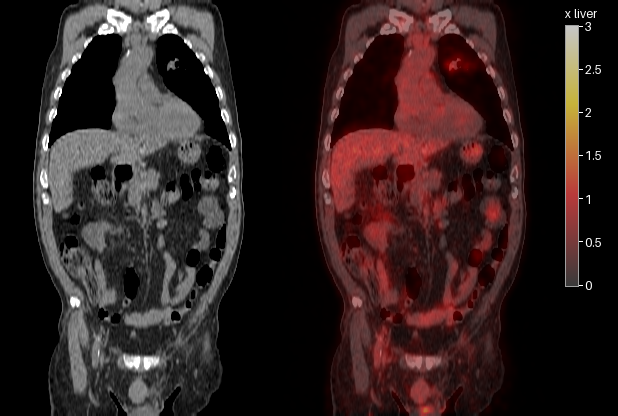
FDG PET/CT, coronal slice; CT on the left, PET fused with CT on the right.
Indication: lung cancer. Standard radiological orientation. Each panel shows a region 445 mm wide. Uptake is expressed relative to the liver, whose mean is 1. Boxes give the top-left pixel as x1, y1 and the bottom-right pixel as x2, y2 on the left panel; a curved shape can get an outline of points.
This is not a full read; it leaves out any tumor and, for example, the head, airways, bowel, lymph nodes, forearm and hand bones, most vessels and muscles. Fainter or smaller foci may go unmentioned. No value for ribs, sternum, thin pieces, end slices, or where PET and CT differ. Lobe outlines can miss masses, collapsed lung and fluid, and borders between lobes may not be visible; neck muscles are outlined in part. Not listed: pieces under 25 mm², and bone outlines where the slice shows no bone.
The plane lies in the front part of the trunk.
Anatomy and uptake:
- Gallbladder: x1=72 y1=172 x2=90 y2=193; mean uptake 0.5 times the liver's
- Liver: x1=48 y1=128 x2=163 y2=212; here 0.9 times the whole liver's mean
- Left lower lobe: x1=205 y1=116 x2=230 y2=149
- Right lower lobe: x1=48 y1=131 x2=64 y2=146
- Right middle lobe: x1=51 y1=94 x2=114 y2=130; mean uptake 0.2 times the liver's
- Left upper lobe: x1=156 y1=34 x2=220 y2=124; mean uptake 0.2 times the liver's
- Right upper lobe: x1=62 y1=34 x2=121 y2=96; mean uptake 0.2 times the liver's
- Pancreas: x1=128 y1=169 x2=158 y2=205; mean uptake 0.6 times the liver's
- Stomach: x1=178 y1=141 x2=200 y2=165 and x1=116 y1=160 x2=145 y2=180; mean uptake 0.8 times the liver's
- Myocardium: outline 163,97 177,97 178,100 184,100 185,103 189,103 192,106 200,119 199,130 193,134 193,137 178,137 177,140 174,140 173,137 167,137 166,133 158,130 153,121 153,116 157,103; mean uptake 0.7 times the liver's
- Right atrium: x1=111 y1=103 x2=136 y2=133; mean uptake 0.7 times the liver's
- Left ventricle: x1=165 y1=103 x2=195 y2=133; mean uptake 0.6 times the liver's
- Right ventricle: x1=133 y1=119 x2=169 y2=140; mean uptake 0.6 times the liver's
- Aorta: x1=115 y1=47 x2=152 y2=115; mean uptake 0.7 times the liver's
- Right external iliac or femoral artery: x1=92 y1=335 x2=99 y2=365
- Right femoral vein: x1=101 y1=357 x2=102 y2=362
- Main pulmonary artery: x1=139 y1=75 x2=160 y2=105; mean uptake 0.7 times the liver's
- Right iliopsoas: x1=74 y1=316 x2=88 y2=346
- Left pubic bone near the pubic tubercle: x1=144 y1=357 x2=157 y2=368
- Right pubic bone near the pubic tubercle: x1=123 y1=357 x2=138 y2=368
- Right ilium: x1=71 y1=297 x2=77 y2=306
- Left clavicle: x1=147 y1=9 x2=168 y2=30; mean uptake 0.4 times the liver's
- Right clavicle: x1=107 y1=9 x2=130 y2=30; mean uptake 0.6 times the liver's
- Right ribs: x1=99 y1=25 x2=110 y2=33 and x1=84 y1=38 x2=91 y2=46 and x1=72 y1=56 x2=80 y2=62 and x1=62 y1=69 x2=69 y2=77 and x1=54 y1=88 x2=61 y2=99 and x1=50 y1=109 x2=55 y2=121 and x1=43 y1=134 x2=47 y2=149 and x1=40 y1=169 x2=46 y2=187
- Left ribs: x1=165 y1=25 x2=177 y2=33 and x1=185 y1=41 x2=190 y2=46 and x1=196 y1=53 x2=204 y2=62 and x1=205 y1=69 x2=212 y2=77 and x1=216 y1=88 x2=221 y2=99 and x1=222 y1=109 x2=228 y2=124 and x1=230 y1=134 x2=235 y2=146 and x1=229 y1=166 x2=235 y2=177